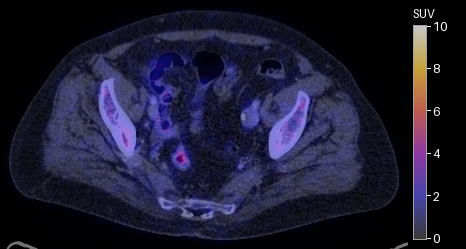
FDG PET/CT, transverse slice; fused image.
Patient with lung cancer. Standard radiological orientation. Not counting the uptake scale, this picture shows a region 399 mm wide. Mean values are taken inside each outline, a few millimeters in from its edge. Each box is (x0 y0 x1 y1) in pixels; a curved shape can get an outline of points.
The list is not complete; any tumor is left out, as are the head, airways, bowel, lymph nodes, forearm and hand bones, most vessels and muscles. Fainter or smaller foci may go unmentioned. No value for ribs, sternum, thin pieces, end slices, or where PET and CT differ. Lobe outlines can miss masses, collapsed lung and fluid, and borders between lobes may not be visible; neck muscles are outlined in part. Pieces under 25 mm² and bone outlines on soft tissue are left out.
Pelvic level.
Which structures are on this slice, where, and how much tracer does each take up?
| Structure | Location | Uptake |
|---|---|---|
| left external iliac artery | (251 98 259 108) | - |
| right external iliac artery | (150 95 156 104) | - |
| left external iliac vein | (247 109 258 127) | - |
| right iliac vein | (148 105 158 119) | - |
| left gluteus maximus | (239 165 356 217) | SUVmean 0.7 |
| right gluteus maximus | outline 46,141 56,141 66,148 84,152 109,166 146,191 155,200 158,211 147,213 101,188 57,173 46,165 43,157 | SUVmean 0.7 |
| left gluteus medius | (282 105 353 171) | SUVmean 0.8 |
| right gluteus medius | (50 81 112 157) | SUVmean 0.8 |
| left gluteus minimus | outline 319,100 327,100 332,105 326,127 301,150 291,153 310,127 314,106 | SUVmean 0.9 |
| right gluteus minimus | outline 82,78 92,83 96,110 112,135 110,142 94,127 83,110 79,91 | SUVmean 0.7 |
| left iliopsoas | (260 75 324 124) | SUVmean 1.0 |
| right iliopsoas | outline 99,61 118,71 141,92 144,105 138,116 130,117 125,113 117,99 113,81 96,73 94,65 | SUVmean 0.9 |
| left ilium | (268 92 309 157) | SUVmean 2.4 |
| right ilium | (99 80 135 157) | SUVmean 2.5 |
| sacrum | (159 197 235 217) | SUVmean 1.3 |